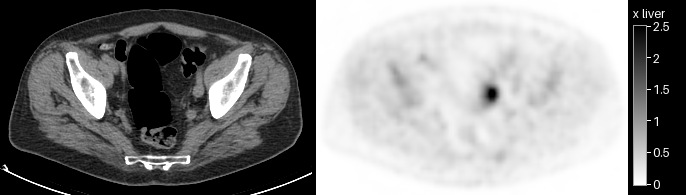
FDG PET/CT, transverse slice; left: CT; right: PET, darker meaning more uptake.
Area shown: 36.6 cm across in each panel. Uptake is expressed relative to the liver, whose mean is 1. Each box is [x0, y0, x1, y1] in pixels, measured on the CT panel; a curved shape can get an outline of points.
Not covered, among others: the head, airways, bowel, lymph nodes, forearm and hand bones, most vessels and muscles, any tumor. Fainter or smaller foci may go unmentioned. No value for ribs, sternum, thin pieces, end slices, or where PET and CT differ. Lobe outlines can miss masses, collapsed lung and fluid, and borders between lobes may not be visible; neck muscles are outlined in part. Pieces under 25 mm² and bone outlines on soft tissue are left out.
The slice passes through the pelvis.
Structures:
Left external iliac artery: [196, 71, 201, 82]
Right external iliac artery: [102, 55, 109, 61]
Left external iliac vein: [193, 83, 202, 96]
Right external iliac vein: [109, 60, 118, 73]
Left gluteus maximus: [193, 118, 265, 166]; about 0.2 x liver
Right gluteus maximus: outline 37,113 61,119 103,141 118,153 123,165 113,166 99,157 47,136 38,125; about 0.3 x liver
Left gluteus medius: outline 272,64 279,66 285,75 285,96 281,106 268,114 247,116 229,122 239,109 262,93; about 0.3 x liver
Right gluteus medius: [30, 61, 63, 115]; about 0.4 x liver
Left gluteus minimus: outline 261,59 267,59 271,63 262,84 240,107 233,110 252,79 255,64; about 0.3 x liver
Right gluteus minimus: outline 54,56 60,58 65,81 81,103 84,112 71,105 52,86 50,70; about 0.4 x liver
Left iliopsoas muscle: [203, 45, 251, 84]; about 0.3 x liver
Right iliopsoas muscle: outline 66,45 105,62 111,71 109,82 103,85 92,77 77,57 65,50; about 0.4 x liver
Left iliac bone: [209, 54, 250, 118]; about 0.6 x liver
Right iliac bone: [66, 53, 105, 118]; about 0.7 x liver
Sacrum: [125, 156, 189, 169]
Further areas of uptake in the abdomen or pelvis: [172, 88, 179, 99]; peak above the display maximum of 2.5 x liver.